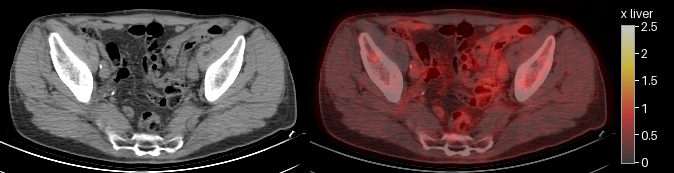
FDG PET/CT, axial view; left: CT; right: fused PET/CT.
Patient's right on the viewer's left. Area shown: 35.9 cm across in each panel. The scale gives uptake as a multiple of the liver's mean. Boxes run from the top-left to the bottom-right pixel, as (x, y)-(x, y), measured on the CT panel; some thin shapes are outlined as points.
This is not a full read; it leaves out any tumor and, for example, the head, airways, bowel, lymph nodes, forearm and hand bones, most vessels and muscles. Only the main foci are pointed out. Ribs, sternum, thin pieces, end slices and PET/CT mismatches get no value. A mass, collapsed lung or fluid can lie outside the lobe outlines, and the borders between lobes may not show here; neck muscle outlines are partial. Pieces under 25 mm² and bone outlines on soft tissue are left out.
Pelvic level.
The left external iliac artery is at (190, 58)-(195, 64). Right external iliac artery: (100, 61)-(106, 68). The left external iliac vein is at (187, 65)-(197, 79). The right iliac vein is at (99, 67)-(109, 78). Left gluteus maximus, (183, 103)-(273, 152), about 0.3 x liver. Right gluteus maximus outline (26, 99) (72, 115) (91, 126) (107, 140) (112, 152) (102, 151) (85, 142) (42, 128) (28, 111): about 0.3 x liver. Left gluteus medius (221, 38)-(281, 106): about 0.4 x liver. The right gluteus medius is at (17, 40)-(57, 103) and (65, 103)-(76, 110), about 0.3 x liver. Left gluteus minimus outline (253, 38) (259, 39) (254, 70) (239, 89) (227, 94) (244, 67) (247, 46): about 0.3 x liver. Right gluteus minimus outline (36, 34) (44, 39) (51, 67) (69, 89) (71, 96) (57, 90) (42, 74) (36, 53): about 0.3 x liver. Left iliopsoas muscle, outline (240, 23) (244, 25) (244, 30) (226, 50) (209, 65) (201, 66) (195, 57) (198, 48), about 0.4 x liver. Right iliopsoas muscle outline (51, 23) (62, 25) (95, 47) (97, 59) (92, 68) (85, 65) (60, 36) (51, 30): about 0.2 x liver. The left iliac bone is at (204, 36)-(244, 101), about 0.6 x liver. Right iliac bone, (49, 33)-(92, 102), about 0.4 x liver. The sacrum is at (108, 131)-(182, 155), about 0.3 x liver.